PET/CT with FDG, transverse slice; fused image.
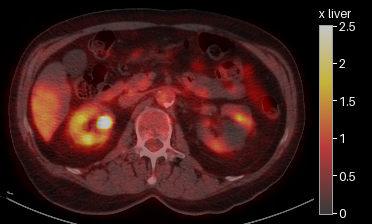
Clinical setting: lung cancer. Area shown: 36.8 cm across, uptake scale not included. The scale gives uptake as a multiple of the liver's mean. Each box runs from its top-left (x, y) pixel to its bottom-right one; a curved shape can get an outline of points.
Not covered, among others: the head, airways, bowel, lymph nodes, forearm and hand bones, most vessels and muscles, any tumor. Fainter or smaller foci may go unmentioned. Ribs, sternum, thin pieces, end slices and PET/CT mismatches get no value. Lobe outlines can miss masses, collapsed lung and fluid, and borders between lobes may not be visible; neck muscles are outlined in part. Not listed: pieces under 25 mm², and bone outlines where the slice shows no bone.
The slice passes through the abdomen.
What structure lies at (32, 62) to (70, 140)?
Liver, here 0.9 times the whole liver's mean.
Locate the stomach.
At (148, 40) to (170, 59).
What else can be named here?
Left kidney: (197, 104) to (252, 152); mean uptake 0.6 times the liver's
Inferior vena cava: (119, 93) to (139, 106)
Left ribs: (282, 131) to (287, 141) and (226, 176) to (242, 180)
Right deep back muscles: (88, 158) to (148, 193); mean uptake 0.3 times the liver's
Left deep back muscles: (158, 159) to (214, 198); mean uptake 0.3 times the liver's
Right ribs: (24, 118) to (29, 130) and (67, 168) to (79, 173)
Pancreas: (121, 72) to (150, 91); mean uptake 0.7 times the liver's
Right psoas: (120, 125) to (130, 144)
Gallbladder: (64, 49) to (86, 75); mean uptake 0.2 times the liver's
Aorta: (156, 88) to (174, 106); mean uptake 1.0 times the liver's
Left psoas: (176, 128) to (185, 148)
Vertebrae (parts of two levels): (133, 108) to (183, 167) and (149, 178) to (154, 183); mean uptake 0.7 times the liver's
Right kidney: (69, 103) to (114, 144); mean uptake 1.6 times the liver's
Increased uptake in or close to the right kidney lies at (85, 138) to (89, 141) and (97, 116) to (110, 128); highest among them: peak above 2.5 times the liver's mean, the top of the scale.